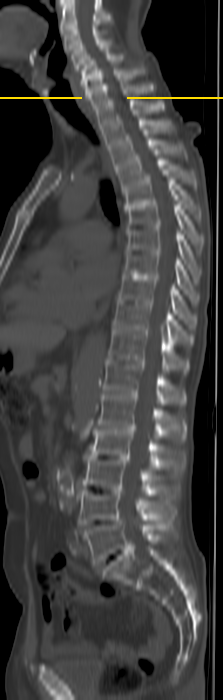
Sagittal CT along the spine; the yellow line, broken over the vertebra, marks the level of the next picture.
The slice is at C7.
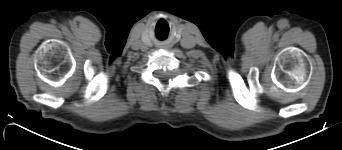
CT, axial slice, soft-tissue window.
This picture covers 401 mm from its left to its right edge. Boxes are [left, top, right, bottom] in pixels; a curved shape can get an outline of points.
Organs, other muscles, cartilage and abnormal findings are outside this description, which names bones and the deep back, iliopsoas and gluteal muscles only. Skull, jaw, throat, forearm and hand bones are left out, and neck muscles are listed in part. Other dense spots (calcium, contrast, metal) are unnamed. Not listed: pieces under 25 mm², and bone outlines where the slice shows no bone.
C7 vertebra: [131, 51, 178, 95]. The part of T1 is at [174, 75, 199, 86]. Left 1st rib: [196, 72, 209, 79]. Left clavicle: [230, 73, 258, 110]. The right clavicle is at [81, 74, 105, 101]. Left humerus: [271, 47, 311, 93]. The right humerus is at [34, 39, 75, 86]. Left scapula at [249, 69, 264, 96] and [280, 103, 306, 116] and [270, 85, 280, 93]. Right scapula at [34, 92, 63, 107] and [84, 61, 93, 80]. The left deep back muscles (part) are at [172, 89, 194, 110]. The right deep back muscles (part) are at [134, 84, 156, 106].